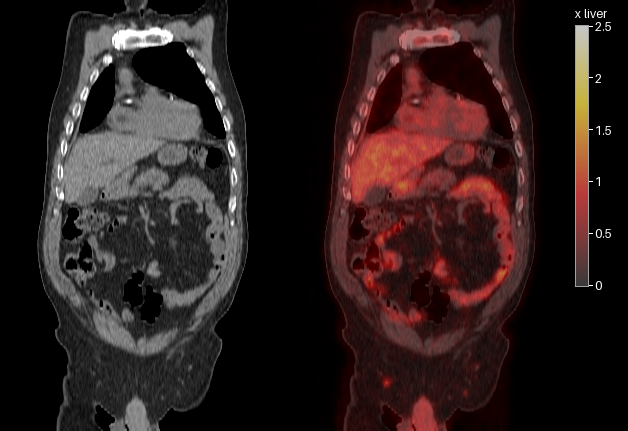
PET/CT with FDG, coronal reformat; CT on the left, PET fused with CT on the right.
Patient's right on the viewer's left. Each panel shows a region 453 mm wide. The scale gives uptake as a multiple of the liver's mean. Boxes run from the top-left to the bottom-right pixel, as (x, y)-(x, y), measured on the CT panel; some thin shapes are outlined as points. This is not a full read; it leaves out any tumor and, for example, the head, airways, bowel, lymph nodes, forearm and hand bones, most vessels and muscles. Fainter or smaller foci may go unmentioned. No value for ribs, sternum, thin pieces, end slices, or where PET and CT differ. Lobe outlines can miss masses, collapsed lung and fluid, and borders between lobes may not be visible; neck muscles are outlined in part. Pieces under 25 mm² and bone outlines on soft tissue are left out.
The plane lies in the front part of the trunk.
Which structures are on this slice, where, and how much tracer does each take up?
Gallbladder, (76, 184)-(98, 205), mean uptake 0.3 times the liver's. Liver, (64, 131)-(163, 202), mean uptake on this slice 0.9 times the whole liver's mean. Right middle lobe (80, 94)-(113, 130): mean uptake 0.3 times the liver's. Left upper lobe, outline (167, 44) (182, 44) (188, 58) (193, 59) (195, 62) (209, 93) (212, 94) (225, 136) (217, 136) (212, 130) (207, 130) (202, 115) (203, 109) (198, 102) (184, 99) (179, 93) (172, 93) (171, 90) (166, 90) (166, 87) (160, 86) (159, 83) (150, 83) (149, 80) (141, 77) (134, 68) (134, 56) (140, 53) (141, 50) (151, 50) (152, 47) (166, 47), mean uptake 0.2 times the liver's. Right upper lobe, (87, 66)-(114, 102), mean uptake 0.2 times the liver's. The pancreas is at (129, 169)-(168, 196), mean uptake 0.5 times the liver's. The stomach is at (158, 144)-(186, 165) and (111, 166)-(135, 196), mean uptake 0.5 times the liver's. The myocardium is at (158, 100)-(201, 140), mean uptake 0.5 times the liver's. Right atrium, (107, 100)-(127, 130), mean uptake 0.7 times the liver's. The left ventricle is at (169, 106)-(196, 136), mean uptake 0.7 times the liver's. Right ventricle (126, 91)-(166, 136): mean uptake 0.7 times the liver's. The aorta is at (120, 69)-(132, 93). The sternum is at (121, 28)-(162, 46). Right ribs: (104, 56)-(108, 61) and (90, 72)-(98, 80) and (81, 87)-(87, 99) and (73, 106)-(79, 115) and (66, 122)-(72, 133) and (62, 141)-(66, 155) and (58, 166)-(62, 177) and (56, 187)-(62, 199). Left ribs: (187, 50)-(193, 55) and (197, 62)-(204, 74) and (206, 81)-(214, 90) and (216, 100)-(221, 111) and (223, 119)-(229, 130) and (228, 141)-(234, 155) and (232, 169)-(236, 183).